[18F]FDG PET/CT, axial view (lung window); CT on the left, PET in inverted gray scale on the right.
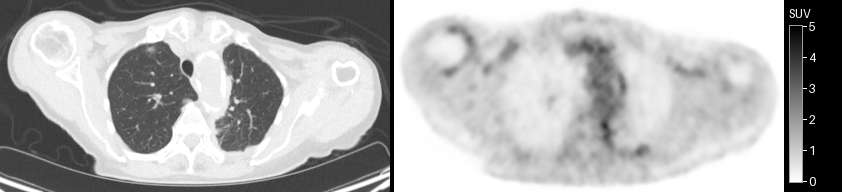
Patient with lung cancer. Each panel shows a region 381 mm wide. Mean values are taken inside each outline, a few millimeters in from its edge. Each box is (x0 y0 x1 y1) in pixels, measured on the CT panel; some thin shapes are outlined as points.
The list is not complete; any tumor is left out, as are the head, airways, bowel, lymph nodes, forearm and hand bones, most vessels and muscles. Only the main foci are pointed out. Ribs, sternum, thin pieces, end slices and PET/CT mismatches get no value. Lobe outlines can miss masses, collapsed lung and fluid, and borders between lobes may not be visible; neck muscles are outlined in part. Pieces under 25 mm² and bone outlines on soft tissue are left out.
Thoracic level.
Structures:
Left upper lobe: (215 43 282 151); SUVmean about 0.6
Right upper lobe: (108 41 198 152); SUVmean about 0.5
Aorta: (197 55 225 111); SUVmean about 2.7
Left deep back muscles: (195 155 215 170); SUVmean about 1.5
Right deep back muscles: (166 154 186 169); SUVmean about 1.4
Left clavicle: (209 20 232 41); SUVmean about 0.9
Right clavicle: (165 17 189 39); SUVmean about 0.8
Left humerus: (332 61 359 85); SUVmean about 0.4
Right humerus: (30 21 75 68); SUVmean about 0.7
Left scapula: outline 319,87 323,88 323,95 309,114 304,114 298,119 287,143 267,159 251,164 253,159 265,158 285,142 300,107 316,94
Right scapula: outline 75,57 79,59 85,108 91,124 111,150 123,156 124,160 108,151 88,122 79,90 57,73; SUVmean about 1.1
Vertebrae (parts of two levels): (177 104 207 134) and (159 140 187 161) and (194 142 221 162) and (186 153 193 173); SUVmean about 1.7
Right ribs: (138 28 162 43) and (106 64 115 80) and (105 100 108 110) and (108 122 113 133) and outline 175,130 177,134 175,144 159,159 136,159 131,158 126,153 158,154 172,140
Left ribs: (237 35 257 54) and (277 73 285 86) and (282 97 288 106) and (274 114 280 124) and (204 133 224 159) and (253 140 268 155)